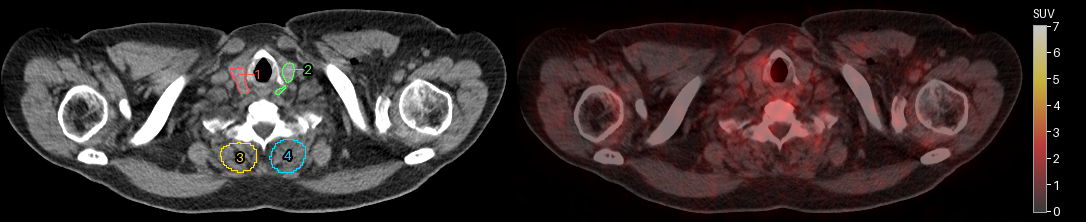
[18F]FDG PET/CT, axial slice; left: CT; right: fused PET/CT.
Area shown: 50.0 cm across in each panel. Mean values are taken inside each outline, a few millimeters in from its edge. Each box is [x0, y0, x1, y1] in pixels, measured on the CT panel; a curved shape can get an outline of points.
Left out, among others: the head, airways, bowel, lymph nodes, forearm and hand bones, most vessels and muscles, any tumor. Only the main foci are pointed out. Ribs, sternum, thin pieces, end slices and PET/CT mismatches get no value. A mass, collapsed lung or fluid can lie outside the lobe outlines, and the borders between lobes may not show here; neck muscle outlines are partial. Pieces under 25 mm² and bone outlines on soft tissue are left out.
Lower neck and top of the chest.
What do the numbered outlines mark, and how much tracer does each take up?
1: right thyroid lobe
2: left thyroid lobe
3: right deep back muscles, SUVmean about 0.8
4: left deep back muscles, SUVmean about 0.8
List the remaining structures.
Left clavicle: outline 326,64 337,68 350,82 365,130 353,121 324,69; SUVmean about 0.6
Right clavicle: outline 182,76 186,81 158,131 148,140 132,144 129,135 146,123 164,92; SUVmean about 0.5
Left humerus: [399, 79, 451, 134]; SUVmean about 0.5
Right humerus: [58, 85, 108, 142]; SUVmean about 0.6
Left scapula: [376, 99, 412, 135] and [405, 148, 433, 164]; SUVmean about 0.9
Right scapula: [78, 148, 106, 164] and [120, 100, 130, 119]; SUVmean about 0.5
Vertebrae (parts of two levels): [249, 100, 277, 119] and outline 275,116 284,123 299,122 305,126 305,131 297,135 278,133 263,147 256,139 228,138 223,133 224,129 243,125 251,117 256,122 250,127 265,140 277,125 272,121; SUVmean about 1.3
Right rib: [203, 119, 229, 131]
Left rib: [305, 114, 320, 127]